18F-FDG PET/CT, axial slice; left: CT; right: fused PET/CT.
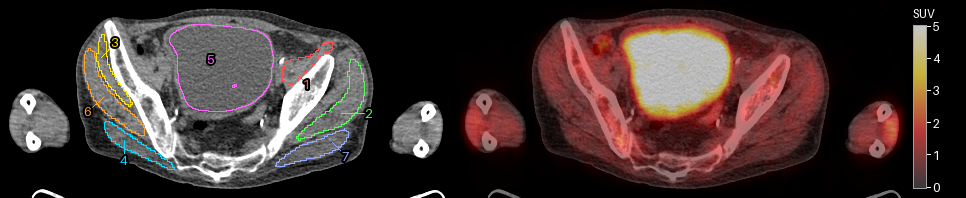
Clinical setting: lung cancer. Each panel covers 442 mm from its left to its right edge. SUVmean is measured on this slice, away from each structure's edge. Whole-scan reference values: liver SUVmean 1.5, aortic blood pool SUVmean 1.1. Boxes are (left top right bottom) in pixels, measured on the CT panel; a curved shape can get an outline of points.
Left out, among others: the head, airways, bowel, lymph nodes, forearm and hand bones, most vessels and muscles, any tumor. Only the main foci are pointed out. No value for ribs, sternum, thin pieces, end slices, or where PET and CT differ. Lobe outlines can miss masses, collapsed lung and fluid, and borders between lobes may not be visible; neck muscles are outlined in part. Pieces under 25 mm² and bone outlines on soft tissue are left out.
The slice passes through the pelvis.
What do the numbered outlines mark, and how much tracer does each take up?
1: left iliopsoas muscle, mean SUV 1.0
2: left gluteus medius, mean SUV 1.1
3: right gluteus minimus, mean SUV 1.0
4: right gluteus maximus, mean SUV 0.8
5: bladder, peak above the display maximum of SUV 5
6: right gluteus medius, mean SUV 0.9
7: left gluteus maximus, mean SUV 0.7
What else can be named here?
Left iliac artery: (279 57 286 64)
Right iliac artery: (165 49 173 61)
Left iliac vein: (276 70 281 83)
Right iliac vein: (165 64 171 78)
Left gluteus minimus: outline 341,57 348,57 349,61 343,90 326,109 310,118 310,110 332,86; mean SUV 0.9
Right iliopsoas muscle: (125 42 164 86); mean SUV 1.1
Left iliac bone: outline 324,54 332,56 334,64 323,95 284,136 277,152 270,157 267,147 281,124 285,94; mean SUV 1.4
Right iliac bone: outline 108,21 115,25 129,63 141,80 158,94 167,120 171,122 174,140 166,155 162,155 151,141 135,102 119,83 111,66 105,30; mean SUV 1.5
Sacrum: outline 175,133 184,152 192,156 212,153 240,158 257,151 262,145 266,155 251,172 235,169 215,180 197,167 179,169 172,157; mean SUV 0.8